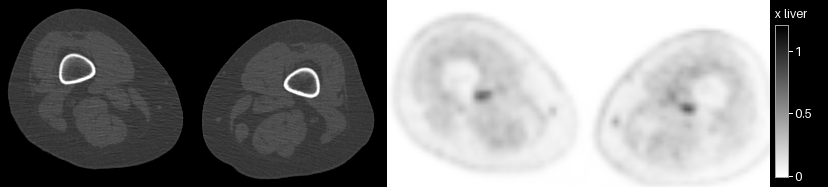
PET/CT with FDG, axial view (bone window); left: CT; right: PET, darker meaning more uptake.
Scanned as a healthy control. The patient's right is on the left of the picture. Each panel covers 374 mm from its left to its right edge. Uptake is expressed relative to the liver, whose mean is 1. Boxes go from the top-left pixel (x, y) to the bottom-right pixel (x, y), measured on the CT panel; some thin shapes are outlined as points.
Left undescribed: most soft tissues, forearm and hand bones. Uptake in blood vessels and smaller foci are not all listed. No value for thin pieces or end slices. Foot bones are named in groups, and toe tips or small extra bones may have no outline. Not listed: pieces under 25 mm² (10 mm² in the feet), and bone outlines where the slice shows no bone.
Thigh level.
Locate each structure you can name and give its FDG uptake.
Structures:
Left femur: (283, 67) to (320, 98); mean uptake 0.3 times the liver's
Right femur: (58, 53) to (95, 84); mean uptake 0.1 times the liver's